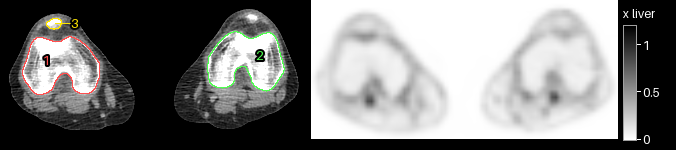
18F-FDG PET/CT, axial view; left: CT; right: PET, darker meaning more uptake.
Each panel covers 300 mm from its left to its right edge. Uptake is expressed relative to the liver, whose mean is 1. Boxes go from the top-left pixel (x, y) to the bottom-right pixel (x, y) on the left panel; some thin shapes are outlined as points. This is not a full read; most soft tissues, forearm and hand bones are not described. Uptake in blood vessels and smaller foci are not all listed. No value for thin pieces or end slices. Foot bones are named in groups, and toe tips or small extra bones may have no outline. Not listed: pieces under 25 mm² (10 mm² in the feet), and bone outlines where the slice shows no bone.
At or near the knees.
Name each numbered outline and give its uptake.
1: right femur, mean uptake 0.1 times the liver's
2: left femur, mean uptake 0.1 times the liver's
3: right patella
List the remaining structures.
Left patella: (246, 14) to (257, 21)